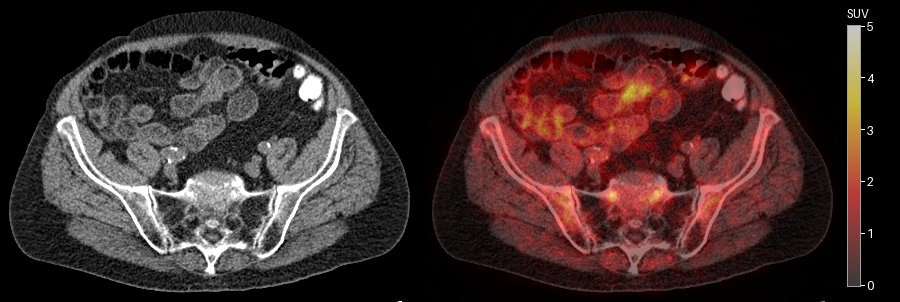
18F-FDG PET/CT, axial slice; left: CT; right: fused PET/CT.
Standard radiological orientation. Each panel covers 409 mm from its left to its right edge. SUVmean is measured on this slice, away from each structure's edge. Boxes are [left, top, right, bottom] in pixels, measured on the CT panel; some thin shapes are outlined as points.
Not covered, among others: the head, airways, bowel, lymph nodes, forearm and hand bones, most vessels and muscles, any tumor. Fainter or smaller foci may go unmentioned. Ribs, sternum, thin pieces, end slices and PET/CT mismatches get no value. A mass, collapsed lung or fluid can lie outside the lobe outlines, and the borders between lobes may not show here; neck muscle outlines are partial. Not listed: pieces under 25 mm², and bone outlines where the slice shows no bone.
Pelvic level.
The left iliac artery is at [257, 141, 269, 152]. The right iliac artery is at [161, 147, 184, 161]. Left iliac vein: [245, 162, 260, 177]. Right iliac vein: [164, 164, 175, 177]. Left deep back muscles [221, 253, 249, 271]: SUVmean 1.1. Right deep back muscles [173, 250, 203, 271]: SUVmean 1.1. Left gluteus maximus, [270, 223, 344, 265], SUVmean 0.6. The right gluteus maximus is at [65, 218, 160, 266], SUVmean 0.8. Left gluteus medius, outline 358,136 369,142 377,158 377,185 369,200 360,208 338,212 307,228 291,229 294,216 307,202 326,192 350,171 354,142, SUVmean 0.7. Right gluteus medius [42, 147, 129, 226]: SUVmean 0.7. The left gluteus minimus is at outline 348,138 352,142 352,152 346,171 326,188 311,192 336,169. Right gluteus minimus at outline 60,136 66,139 79,166 95,182 98,186 96,188 80,180 71,171 60,146. The left iliopsoas is at [265, 115, 337, 181], SUVmean 0.9. Right iliopsoas, [82, 130, 160, 183], SUVmean 1.1. The left ilium is at outline 338,107 349,110 355,120 344,132 337,166 300,199 278,248 266,257 259,257 256,252 259,251 259,238 273,214 277,187 297,184 321,166 338,128, SUVmean 1.4. Right ilium outline 68,115 75,116 84,148 100,172 128,186 147,187 150,206 163,238 158,238 163,251 157,251 147,242 119,196 99,185 80,166 67,136 57,129 60,119: SUVmean 1.7. The sacrum is at [150, 178, 275, 272], SUVmean 1.1.